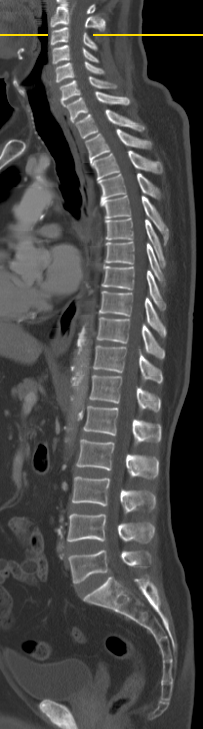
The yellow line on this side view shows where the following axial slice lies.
The line crosses the C3 vertebral body.
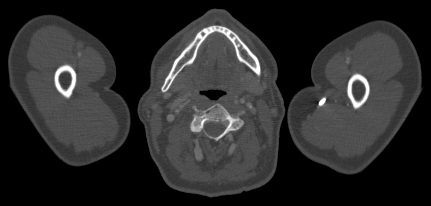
Transverse CT slice, bone window.
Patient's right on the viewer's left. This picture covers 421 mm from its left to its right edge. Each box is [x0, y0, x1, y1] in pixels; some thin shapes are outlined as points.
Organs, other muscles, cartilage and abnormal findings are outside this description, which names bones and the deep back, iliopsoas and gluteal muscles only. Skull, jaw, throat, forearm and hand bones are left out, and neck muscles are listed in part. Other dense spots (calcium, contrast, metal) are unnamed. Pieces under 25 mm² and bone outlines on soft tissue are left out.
C3 vertebra: [191, 103, 243, 141]. The left humerus is at [347, 72, 369, 110]. Right humerus at [54, 63, 76, 99].